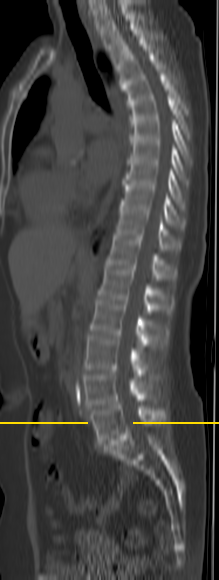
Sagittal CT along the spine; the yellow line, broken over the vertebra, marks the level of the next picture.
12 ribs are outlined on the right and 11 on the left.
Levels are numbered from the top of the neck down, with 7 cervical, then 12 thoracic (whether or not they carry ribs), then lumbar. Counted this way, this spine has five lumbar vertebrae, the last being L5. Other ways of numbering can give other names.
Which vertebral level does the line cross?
The slice is at L5.
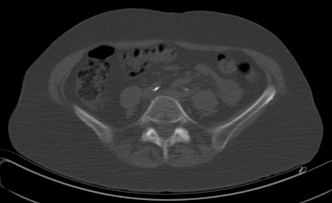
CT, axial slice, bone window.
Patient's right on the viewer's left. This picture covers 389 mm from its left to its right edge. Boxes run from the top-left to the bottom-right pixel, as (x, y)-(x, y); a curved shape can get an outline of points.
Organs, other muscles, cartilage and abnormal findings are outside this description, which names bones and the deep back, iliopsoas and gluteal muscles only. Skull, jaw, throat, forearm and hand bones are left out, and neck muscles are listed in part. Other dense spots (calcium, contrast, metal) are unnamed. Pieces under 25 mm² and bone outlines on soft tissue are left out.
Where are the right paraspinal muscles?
At (111, 138)-(160, 166).
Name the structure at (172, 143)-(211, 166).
Left paraspinal muscles.
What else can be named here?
Right psoas muscle: (121, 87)-(140, 110)
Right iliac bone: outline (75, 107) (108, 128) (109, 131) (103, 138) (100, 138) (78, 116)
Left psoas muscle: (191, 91)-(216, 113)
L5: (136, 96)-(195, 124) and outline (177, 130) (185, 140) (176, 141) (167, 146) (166, 157) (161, 146) (146, 139) (148, 134) (154, 131) (160, 139) (165, 141)
Left iliac bone: outline (268, 88) (274, 89) (273, 97) (235, 129) (221, 149) (213, 146) (215, 129) (243, 113)